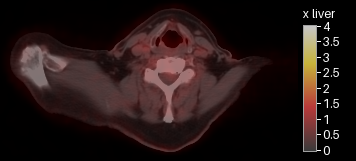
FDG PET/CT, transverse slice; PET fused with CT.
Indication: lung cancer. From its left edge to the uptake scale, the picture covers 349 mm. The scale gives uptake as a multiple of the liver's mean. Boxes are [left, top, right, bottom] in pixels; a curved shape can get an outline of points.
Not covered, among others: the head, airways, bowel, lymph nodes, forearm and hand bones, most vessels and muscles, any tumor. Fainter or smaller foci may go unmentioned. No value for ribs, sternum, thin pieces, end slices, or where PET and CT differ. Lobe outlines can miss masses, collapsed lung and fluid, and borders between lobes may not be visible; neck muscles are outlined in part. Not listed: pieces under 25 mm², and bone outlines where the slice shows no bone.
Level of the middle cervical spine.
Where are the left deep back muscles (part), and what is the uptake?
At [175, 89, 194, 112]; mean uptake 0.3 times the liver's.
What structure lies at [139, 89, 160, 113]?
Right deep back muscles (part), mean uptake 0.4 times the liver's.
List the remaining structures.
Right clavicle: [44, 53, 66, 68]
Cervical vertebrae (parts of three levels): [158, 58, 184, 71] and [186, 59, 193, 70] and outline 158,64 163,71 158,72 157,76 167,86 174,83 181,73 172,71 182,66 181,73 188,69 193,72 187,82 181,82 173,89 169,103 165,92 157,84 145,80 145,69 154,71 and [164, 109, 172, 121]
Right scapula: [23, 47, 45, 85]